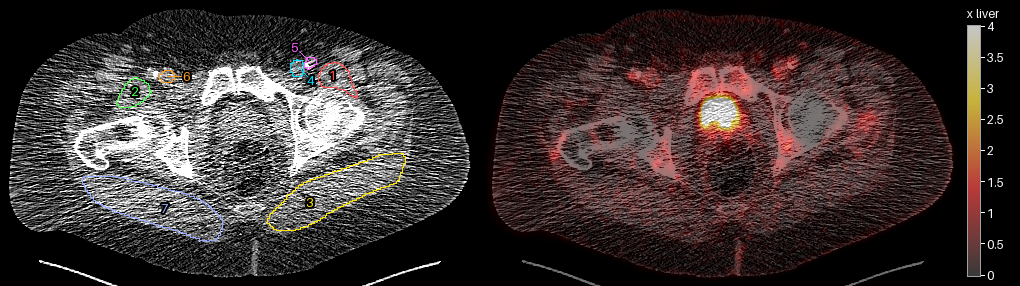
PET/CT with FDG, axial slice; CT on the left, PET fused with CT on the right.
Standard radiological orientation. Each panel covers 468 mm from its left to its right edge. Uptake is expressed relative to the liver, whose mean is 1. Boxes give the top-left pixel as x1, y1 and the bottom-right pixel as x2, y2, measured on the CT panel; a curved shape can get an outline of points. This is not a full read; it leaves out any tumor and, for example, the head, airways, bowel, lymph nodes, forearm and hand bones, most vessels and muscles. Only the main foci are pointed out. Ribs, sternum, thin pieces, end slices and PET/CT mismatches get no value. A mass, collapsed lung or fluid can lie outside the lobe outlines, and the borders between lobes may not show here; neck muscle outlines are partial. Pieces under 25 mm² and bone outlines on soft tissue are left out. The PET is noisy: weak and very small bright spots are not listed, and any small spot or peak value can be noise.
Pelvic level.
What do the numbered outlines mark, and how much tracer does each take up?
1: left iliopsoas, mean uptake 0.3 times the liver's
2: right iliopsoas, mean uptake 0.3 times the liver's
3: left gluteus maximus, mean uptake 0.3 times the liver's
4: left femoral vein
5: left femoral artery
6: right femoral vein
7: right gluteus maximus, mean uptake 0.3 times the liver's
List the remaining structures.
Right femoral artery: x1=147 y1=68 x2=158 y2=78
Left gluteus medius: x1=378 y1=147 x2=383 y2=152
Left hip bone: outline 240,67 259,68 284,88 306,96 299,108 300,125 327,137 332,146 291,173 295,148 287,100 279,92 268,101 238,90 236,72; mean uptake 0.9 times the liver's
Right acetabulum and ischium: x1=154 y1=127 x2=194 y2=178; mean uptake 0.7 times the liver's
Right pubic bone: x1=201 y1=67 x2=234 y2=106; mean uptake 1.0 times the liver's
Coccyx or lowest sacrum: x1=236 y1=204 x2=260 y2=212
Left femur: x1=305 y1=93 x2=366 y2=140; mean uptake 0.1 times the liver's
Right femur: x1=73 y1=113 x2=170 y2=170; mean uptake 0.2 times the liver's
Further areas of uptake in the abdomen or pelvis: x1=216 y1=94 x2=257 y2=131; peak over 4 x liver, where the scale ends.